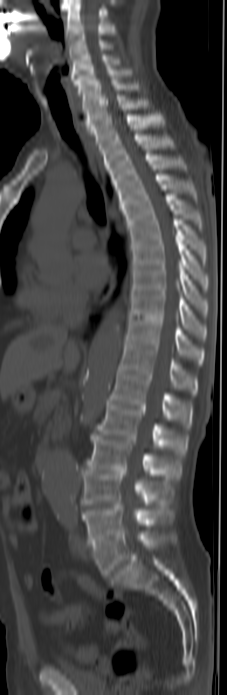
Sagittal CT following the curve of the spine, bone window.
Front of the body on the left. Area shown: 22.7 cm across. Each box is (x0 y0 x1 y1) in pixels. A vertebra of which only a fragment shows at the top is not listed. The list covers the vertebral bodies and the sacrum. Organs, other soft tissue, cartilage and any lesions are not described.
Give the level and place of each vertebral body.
The vertebral bodies shown are:
C2: (67 0 83 34) (cut by the top edge)
C3: (68 35 87 54)
C4: (74 55 91 69)
C5: (76 73 96 89)
C6: (83 88 102 101)
C7: (87 100 107 120)
T1: (92 120 114 141)
T2: (101 140 123 159)
T3: (109 159 134 179)
T4: (117 180 143 201)
T5: (124 199 152 224)
T6: (130 220 160 244)
T7: (132 245 164 264)
T8: (133 270 165 289)
T9: (131 295 164 319)
T10: (128 320 159 344)
T11: (121 345 156 374)
T12: (112 375 148 404)
L1: (102 405 141 436)
L2: (92 439 129 471)
L3: (83 475 120 504)
L4: (85 508 122 544)
L5: (96 538 127 571)
Sacrum and coccyx: (111 555 197 684)